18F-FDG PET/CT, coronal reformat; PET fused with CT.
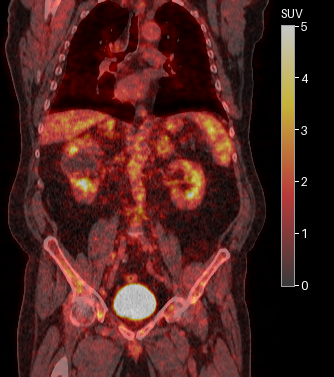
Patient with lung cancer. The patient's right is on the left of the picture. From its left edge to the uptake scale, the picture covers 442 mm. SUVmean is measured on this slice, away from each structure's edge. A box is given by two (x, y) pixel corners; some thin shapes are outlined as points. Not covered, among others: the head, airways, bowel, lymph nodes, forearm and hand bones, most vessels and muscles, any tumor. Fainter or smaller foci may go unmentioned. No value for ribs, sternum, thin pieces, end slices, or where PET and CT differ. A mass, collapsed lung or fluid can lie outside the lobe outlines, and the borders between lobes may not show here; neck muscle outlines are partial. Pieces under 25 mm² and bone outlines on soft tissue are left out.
The plane lies in the middle of the trunk.
[{"structure": "left adrenal gland", "location": "(158, 141)-(168, 155)"}, {"structure": "right adrenal gland", "location": "(97, 122)-(112, 134)"}, {"structure": "urinary bladder", "location": "(114, 285)-(155, 318)", "uptake": "peak over SUV 5, where the scale ends"}, {"structure": "left kidney", "location": "(168, 159)-(204, 209)", "uptake": "SUVmean about 2.5, above the liver"}, {"structure": "right kidney", "location": "(61, 139)-(100, 203)", "uptake": "SUVmean about 1.6, below the liver"}, {"structure": "liver", "location": "(42, 111)-(110, 143)", "uptake": "SUVmean about 2.1"}, {"structure": "left lower lobe", "location": "(155, 79)-(227, 121)", "uptake": "SUVmean about 0.3, well below the liver"}, {"structure": "right lower lobe", "location": "(51, 66)-(133, 121)", "uptake": "SUVmean about 0.6, well below the liver"}, {"structure": "left upper lobe", "location": "(155, 2)-(210, 89)", "uptake": "SUVmean about 0.5, well below the liver"}, {"structure": "right upper lobe", "location": "(66, 2)-(126, 68)", "uptake": "SUVmean about 0.4, well below the liver"}, {"structure": "spleen", "location": "(178, 113)-(229, 166) and (168, 116)-(176, 119)", "uptake": "SUVmean about 2.4, similar to the liver"}, {"structure": "stomach", "location": "(163, 118)-(182, 132)", "uptake": "SUVmean about 2.3, similar to the liver"}, {"structure": "left atrium", "location": "(120, 73)-(148, 97)", "uptake": "SUVmean about 1.4, below the liver"}, {"structure": "aorta", "location": "(127, 143)-(148, 205) and (141, 24)-(160, 38)", "uptake": "SUVmean about 2.0, similar to the liver"}, {"structure": "left iliac artery", "location": "(146, 261)-(160, 280)"}, {"structure": "left common iliac artery", "location": "(151, 227)-(154, 233)"}, {"structure": "right iliac artery", "location": "(107, 257)-(114, 263)"}, {"structure": "right external iliac artery", "location": "(99, 287)-(104, 292)"}, {"structure": "left iliac vein", "location": "(138, 234)-(151, 248) and (160, 272)-(170, 288)", "uptake": "SUVmean about 1.2, below the liver"}, {"structure": "right iliac vein", "location": "outline (122, 236) (125, 236) (125, 248) (120, 260) (116, 264) (111, 284) (107, 288) (108, 276) (115, 265) (118, 246)"}, {"structure": "portal and splenic vein", "location": "(190, 143)-(193, 147)"}, {"structure": "pulmonary artery", "location": "(144, 49)-(161, 63)", "uptake": "SUVmean about 1.3, below the liver"}, {"structure": "left gluteus medius", "location": "(224, 268)-(227, 277)"}, {"structure": "right gluteus medius", "location": "(35, 261)-(51, 305)", "uptake": "SUVmean about 0.7"}, {"structure": "left gluteus minimus", "location": "(206, 268)-(222, 299)", "uptake": "SUVmean about 0.9"}, {"structure": "right gluteus minimus", "location": "(51, 259)-(65, 299)", "uptake": "SUVmean about 0.8"}, {"structure": "left iliopsoas", "location": "outline (158, 225) (165, 234) (170, 234) (176, 240) (182, 268) (191, 263) (205, 261) (212, 253) (215, 253) (210, 265) (193, 281) (185, 293) (173, 292) (171, 272) (162, 256) (157, 241) and (194, 309)-(206, 337)", "uptake": "SUVmean about 1.0"}, {"structure": "right iliopsoas", "location": "(63, 218)-(115, 288) and (66, 332)-(72, 344)", "uptake": "SUVmean about 0.9"}, {"structure": "left hip bone", "location": "outline (221, 248) (227, 249) (229, 256) (213, 270) (202, 289) (201, 295) (182, 309) (177, 320) (167, 322) (164, 318) (159, 318) (144, 337) (140, 340) (136, 338) (136, 332) (145, 324) (153, 321) (158, 311) (172, 296) (180, 296) (183, 300) (188, 297) (188, 293) (197, 278) (211, 265) (218, 249)", "uptake": "SUVmean about 1.7"}, {"structure": "right ilium and acetabulum", "location": "outline (47, 236) (54, 236) (65, 260) (104, 302) (107, 308) (107, 316) (102, 322) (97, 320) (97, 317) (94, 316) (94, 311) (88, 305) (72, 301) (73, 293) (68, 279) (59, 264) (49, 254) (49, 251) (44, 248) (43, 242)", "uptake": "SUVmean about 1.8"}, {"structure": "right hip bone", "location": "(118, 326)-(133, 340)", "uptake": "SUVmean about 1.8"}, {"structure": "left femur", "location": "(182, 311)-(188, 318)"}, {"structure": "right femur", "location": "(69, 300)-(95, 325) and (51, 356)-(67, 376)", "uptake": "SUVmean about 1.0"}, {"structure": "right scapula", "location": "(44, 0)-(60, 18)", "uptake": "SUVmean about 1.5"}, {"structure": "vertebra", "location": "(129, 233)-(135, 235)"}, {"structure": "right ribs", "location": "(98, 0)-(104, 3) and (80, 11)-(87, 18) and (71, 26)-(76, 33) and (65, 41)-(68, 48) and (59, 54)-(64, 61) and (55, 68)-(60, 74) and (51, 83)-(55, 89) and (44, 101)-(48, 110) and (38, 124)-(42, 132) and (35, 150)-(38, 157)"}, {"structure": "left ribs", "location": "(172, 0)-(182, 5) and (190, 11)-(196, 16) and (200, 24)-(205, 31) and (206, 39)-(210, 46) and (207, 51)-(212, 57) and (210, 66)-(215, 72) and (216, 81)-(219, 91) and (222, 101)-(227, 112) and (230, 128)-(234, 136) and (232, 154)-(235, 160)"}]
On PET there is increased uptake at (187, 191)-(193, 198), in or next to the left kidney (peak over SUV 5, where the scale ends). On PET there is increased uptake at (71, 148)-(75, 151) and (77, 180)-(86, 190), in or next to the right kidney (highest among them: peak over SUV 5, where the scale ends).